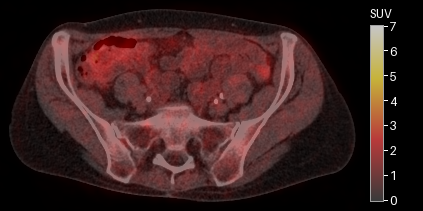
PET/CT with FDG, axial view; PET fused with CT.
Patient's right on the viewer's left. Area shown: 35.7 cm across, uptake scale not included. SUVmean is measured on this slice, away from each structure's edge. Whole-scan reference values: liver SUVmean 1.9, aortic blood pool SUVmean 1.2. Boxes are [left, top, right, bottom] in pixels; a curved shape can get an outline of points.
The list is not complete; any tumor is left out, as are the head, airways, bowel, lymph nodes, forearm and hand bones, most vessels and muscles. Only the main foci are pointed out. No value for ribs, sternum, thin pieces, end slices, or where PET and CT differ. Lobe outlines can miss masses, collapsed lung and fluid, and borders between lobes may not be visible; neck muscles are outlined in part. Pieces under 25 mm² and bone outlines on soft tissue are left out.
The slice passes through the pelvis.
| Structure | Location | Uptake |
|---|---|---|
| left iliac artery | [219, 93, 224, 98] | - |
| right iliac artery | [142, 85, 146, 92] | - |
| left iliac vein | [213, 102, 227, 115] | - |
| right iliac vein | [134, 96, 146, 106] | - |
| left deep back muscles | [177, 172, 206, 189] | SUVmean about 0.8 |
| right deep back muscles | [137, 165, 167, 188] | SUVmean about 0.8 |
| left gluteus maximus | outline 284,144 289,145 289,148 272,168 256,177 247,180 244,178 248,167 | SUVmean about 0.6 |
| right gluteus maximus | [80, 152, 103, 172] | - |
| left gluteus medius | outline 304,58 313,62 320,78 321,97 317,112 297,131 251,160 248,157 251,147 265,125 301,91 | SUVmean about 0.8 |
| right gluteus medius | outline 40,75 50,79 64,101 86,122 103,147 103,157 91,154 72,135 57,128 40,108 36,91 | SUVmean about 0.7 |
| right gluteus minimus | [50, 58, 53, 72] | - |
| left iliacus | outline 279,59 281,77 277,95 260,112 241,117 241,110 273,81 | SUVmean about 0.8 |
| left psoas | [222, 75, 250, 103] | SUVmean about 1.1 |
| right psoas | [114, 73, 141, 103] | SUVmean about 0.9 |
| right iliacus | [76, 87, 120, 118] | SUVmean about 0.8 |
| left ilium | outline 285,32 297,38 292,49 293,78 289,92 249,145 240,177 226,185 216,185 210,170 236,135 237,122 240,124 260,116 278,95 282,77 281,35 | SUVmean about 1.1 |
| right ilium | outline 60,30 66,30 70,35 67,61 73,89 91,112 110,124 112,122 113,134 132,158 135,171 126,183 108,174 104,145 90,121 57,80 51,39 | SUVmean about 1.0 |
| sacrum | [113, 105, 236, 183] | SUVmean about 1.0 |